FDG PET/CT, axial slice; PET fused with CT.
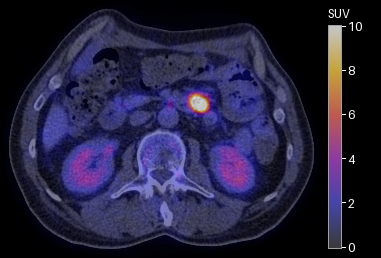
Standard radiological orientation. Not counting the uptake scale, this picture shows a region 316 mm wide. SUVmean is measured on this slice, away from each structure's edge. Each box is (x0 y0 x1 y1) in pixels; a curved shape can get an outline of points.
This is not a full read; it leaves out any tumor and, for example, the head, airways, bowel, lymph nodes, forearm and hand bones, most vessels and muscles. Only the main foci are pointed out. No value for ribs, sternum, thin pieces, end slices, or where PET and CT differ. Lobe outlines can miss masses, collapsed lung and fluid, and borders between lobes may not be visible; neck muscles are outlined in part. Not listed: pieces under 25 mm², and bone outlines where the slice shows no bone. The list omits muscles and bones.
Abdominal level.
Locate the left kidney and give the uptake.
At (210 145 254 192); SUVmean 3.5.
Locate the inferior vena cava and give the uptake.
At (130 110 149 124); SUVmean 1.3.
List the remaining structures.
Right kidney: (62 139 113 192); SUVmean 3.0
Pancreas: (124 95 149 106)
Liver: (42 104 67 149); SUVmean 1.8
Aorta: (158 107 178 127); SUVmean 1.7
Increased uptake in or close to the left kidney lies at (223 169 244 183) and (235 160 242 168); brightest of these: peak SUV 4.8 in this picture. On PET there is increased uptake at (74 164 78 168) and (81 177 90 181), in or next to the right kidney (brightest of these: peak SUV 4.3 in this picture).
Further areas of uptake in the abdomen or pelvis: (187 92 210 113); peak above SUV 10, the top of the scale.